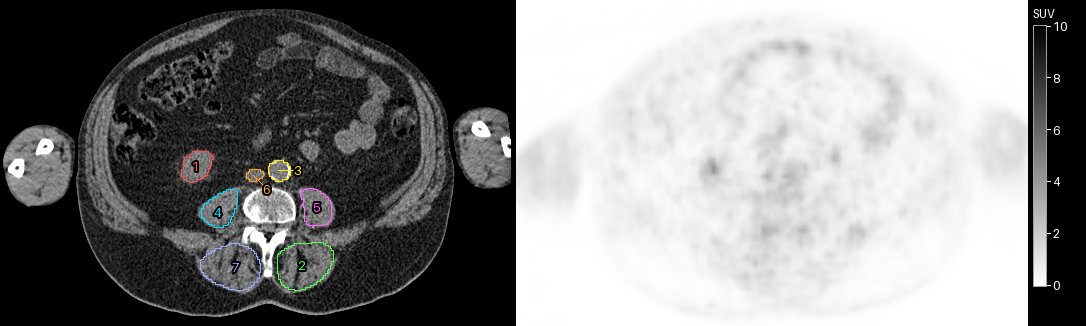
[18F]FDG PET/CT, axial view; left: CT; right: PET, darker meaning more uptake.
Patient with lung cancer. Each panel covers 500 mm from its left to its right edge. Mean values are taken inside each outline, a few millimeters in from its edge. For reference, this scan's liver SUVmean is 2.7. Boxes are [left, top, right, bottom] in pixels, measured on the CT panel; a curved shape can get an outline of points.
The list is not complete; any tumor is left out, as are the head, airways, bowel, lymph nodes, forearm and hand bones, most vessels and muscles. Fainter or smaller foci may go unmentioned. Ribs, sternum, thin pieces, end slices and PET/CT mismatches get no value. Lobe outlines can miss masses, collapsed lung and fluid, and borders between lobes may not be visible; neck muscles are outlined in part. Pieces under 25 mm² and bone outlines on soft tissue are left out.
Abdomen.
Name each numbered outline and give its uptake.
1: right kidney, mean SUV 2.4, similar to the liver
2: left paraspinal muscles, mean SUV 0.8
3: aorta, mean SUV 2.0, below the liver
4: right psoas muscle, mean SUV 0.9
5: left psoas muscle, mean SUV 1.0
6: IVC
7: right paraspinal muscles, mean SUV 1.2
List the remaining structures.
Vertebrae (parts of two levels): [243, 188, 294, 222] and [241, 228, 254, 242] and outline 254,231 262,234 266,243 275,234 283,234 283,241 276,245 271,254 270,276 264,275 261,246 256,241 251,241; mean SUV 1.5